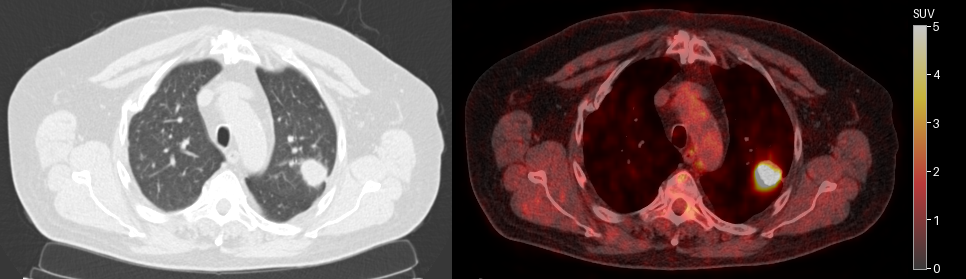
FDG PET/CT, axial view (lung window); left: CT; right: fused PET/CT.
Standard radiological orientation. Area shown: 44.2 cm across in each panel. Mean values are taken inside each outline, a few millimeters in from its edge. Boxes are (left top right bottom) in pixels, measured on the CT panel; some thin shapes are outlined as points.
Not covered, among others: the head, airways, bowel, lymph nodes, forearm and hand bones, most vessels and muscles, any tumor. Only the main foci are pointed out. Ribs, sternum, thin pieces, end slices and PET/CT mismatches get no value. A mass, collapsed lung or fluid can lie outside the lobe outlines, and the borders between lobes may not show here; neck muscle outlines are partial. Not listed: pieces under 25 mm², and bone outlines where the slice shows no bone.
Thoracic level.
Anatomy and uptake:
- Left lower lobe: (245 177 314 222); SUVmean 0.5
- Left upper lobe: (248 67 337 199); SUVmean 0.6
- Right upper lobe: (128 58 224 211); SUVmean 0.5
- Aorta: (222 100 266 170); SUVmean 1.6
- Left deep back muscles: (225 223 258 245); SUVmean 0.8
- Right deep back muscles: (182 218 215 240); SUVmean 0.9
- Left scapula: outline 367,181 378,183 379,188 364,193 358,206 352,212 338,221 324,225 315,236 306,234 351,210
- Right scapula: outline 83,170 89,172 92,192 99,202 143,235 130,235 124,225 97,204 86,184 73,179 75,171
- Sternum: (210 29 259 63)
- Vertebrae (parts of two levels): (211 171 243 197) and outline 210,189 216,194 237,198 238,207 255,227 248,228 238,219 219,223 207,216 190,222 188,217 207,205 and (216 234 221 243); SUVmean 1.8
- Right ribs: outline 173,60 174,62 155,81 154,91 148,94 139,105 139,97 145,84 155,76 164,64 and (119 113 126 143) and (118 163 129 188) and (176 188 207 216) and (138 206 166 222)
- Left ribs: (282 55 320 91) and (338 127 344 160) and (316 189 334 214) and outline 244,196 246,204 263,219 294,226 298,231 282,234 258,226 241,204
A focus of increased uptake lies in the left lung field, in or next to the left upper lobe, at (298 163 324 189); peak above SUV 5, the top of the scale.